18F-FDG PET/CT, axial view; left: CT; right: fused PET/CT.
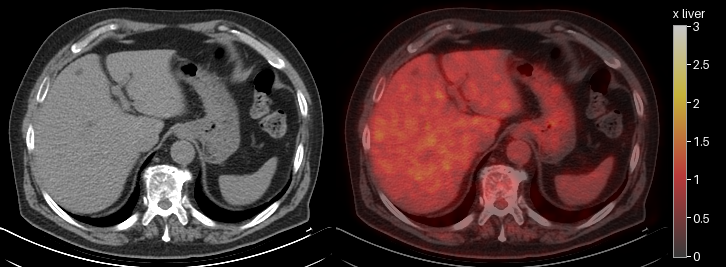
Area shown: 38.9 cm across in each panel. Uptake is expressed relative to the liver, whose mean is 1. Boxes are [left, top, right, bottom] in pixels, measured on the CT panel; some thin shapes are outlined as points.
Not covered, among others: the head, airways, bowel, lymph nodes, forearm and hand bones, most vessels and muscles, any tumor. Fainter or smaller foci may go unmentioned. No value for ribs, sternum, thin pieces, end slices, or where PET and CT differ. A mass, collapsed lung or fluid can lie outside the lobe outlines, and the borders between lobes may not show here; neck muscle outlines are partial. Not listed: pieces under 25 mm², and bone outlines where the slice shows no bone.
Level of the lung bases and upper abdomen.
Outlined structures:
- Liver: [35, 49, 185, 212]; here 1.0 times the whole liver's mean
- Lower lobe of the left lung: outline 196,181 200,192 209,202 229,212 257,208 268,203 287,187 280,197 252,216 224,221 206,215 200,207 195,197
- Lower lobe of the right lung: outline 136,188 139,190 138,196 129,216 116,224 90,224 72,215 89,218 111,216 121,210 and [142, 159, 148, 166]
- Spleen: [218, 157, 276, 203]; about 0.6 x liver
- Stomach with its contents: [176, 62, 239, 162]; about 0.8 x liver
- Aorta: [171, 140, 194, 164]; about 0.7 x liver
- IVC: [133, 132, 158, 151]; about 0.8 x liver
- Portal or splenic vein: [113, 86, 129, 110]
- Left paraspinal muscles: [170, 220, 217, 241]; about 0.4 x liver
- Right paraspinal muscles: [109, 221, 160, 242]; about 0.4 x liver
- Vertebrae (parts of two levels): [143, 166, 188, 224] and [163, 230, 168, 241]; about 0.8 x liver
- Right ribs: [37, 78, 48, 101] and [27, 125, 33, 149] and [44, 193, 81, 227] and [117, 216, 135, 229]
- Left ribs: [298, 93, 306, 115] and [294, 146, 302, 170] and [183, 198, 186, 205] and outline 275,203 277,203 276,208 267,217 254,225 243,229 241,228 and [193, 211, 214, 225]